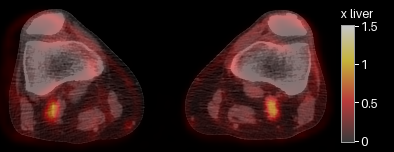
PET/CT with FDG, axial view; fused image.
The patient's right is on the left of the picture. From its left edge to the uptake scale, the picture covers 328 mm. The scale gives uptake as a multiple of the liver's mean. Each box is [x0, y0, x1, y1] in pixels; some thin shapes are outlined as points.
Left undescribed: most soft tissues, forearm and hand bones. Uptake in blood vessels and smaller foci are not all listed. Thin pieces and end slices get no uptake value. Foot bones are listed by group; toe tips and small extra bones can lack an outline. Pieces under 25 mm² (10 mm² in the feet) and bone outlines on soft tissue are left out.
Level of the knees.
Outlined structures:
Left femur: [230, 41, 310, 95]; about 0.1 x liver
Right femur: [23, 39, 103, 95]; about 0.1 x liver
Left kneecap: [268, 13, 306, 36]; about 0.2 x liver
Right kneecap: [26, 13, 64, 35]; about 0.2 x liver